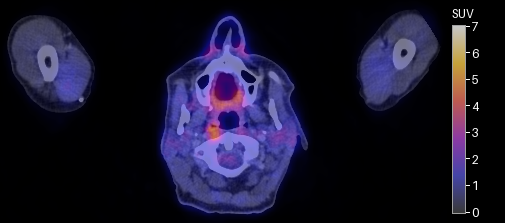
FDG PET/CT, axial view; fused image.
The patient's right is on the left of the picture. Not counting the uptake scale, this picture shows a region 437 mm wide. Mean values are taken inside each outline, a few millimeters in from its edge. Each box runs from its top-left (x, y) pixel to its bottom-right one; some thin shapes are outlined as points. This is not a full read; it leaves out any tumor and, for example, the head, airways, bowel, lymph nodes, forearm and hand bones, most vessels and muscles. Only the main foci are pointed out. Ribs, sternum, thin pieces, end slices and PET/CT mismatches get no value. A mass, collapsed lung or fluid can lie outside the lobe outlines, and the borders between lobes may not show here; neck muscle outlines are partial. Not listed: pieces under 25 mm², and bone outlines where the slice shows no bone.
Level of the upper cervical spine.
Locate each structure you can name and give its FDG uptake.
Left humerus, (393, 38) to (414, 69), SUVmean about 0.5. Right humerus, (38, 45) to (57, 81), SUVmean about 0.5. The cervical vertebrae (parts of two levels) are at outline (227, 132) (251, 137) (257, 142) (257, 155) (251, 158) (246, 155) (247, 146) (238, 139) (227, 138) (217, 143) (214, 151) (218, 166) (234, 171) (246, 165) (234, 176) (213, 170) (205, 159) (195, 155) (195, 149) (202, 143) and (226, 140) to (231, 148).
There is a focus of increased uptake at the level of the upper neck, right of the midline, next to the spine (peak SUV 4.7 in this picture), at (205, 118) to (221, 139). A focus of increased uptake lies at the level of the upper neck, near the midline, in front of the spine, at (207, 82) to (244, 113); peak SUV 4.1 in this picture. Focal uptake at the level of the upper neck, over 4 cm in front of the spine, at (237, 45) to (243, 53): peak SUV 2.7 in this picture. Focal uptake at the level of the upper neck, over 4 cm in front of the spine, at (209, 48) to (214, 54): peak SUV 2.7 in this picture.